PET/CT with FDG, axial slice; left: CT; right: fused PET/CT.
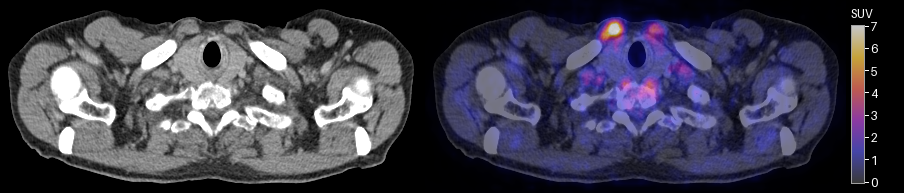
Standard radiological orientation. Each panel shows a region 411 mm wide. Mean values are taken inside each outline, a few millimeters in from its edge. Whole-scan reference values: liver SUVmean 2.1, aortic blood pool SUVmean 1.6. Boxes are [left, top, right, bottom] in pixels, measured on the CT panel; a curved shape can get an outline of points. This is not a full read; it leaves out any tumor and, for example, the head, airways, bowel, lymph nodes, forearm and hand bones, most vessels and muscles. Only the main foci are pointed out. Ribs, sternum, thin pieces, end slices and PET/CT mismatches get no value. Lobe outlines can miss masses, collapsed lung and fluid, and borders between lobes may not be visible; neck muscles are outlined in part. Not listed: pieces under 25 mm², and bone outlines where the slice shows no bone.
The slice passes through the thoracic inlet.
Outlined structures:
- Left thyroid lobe: [223, 52, 243, 78]; SUVmean 1.1, below the liver
- Right thyroid lobe: [183, 49, 197, 78]
- Left deep back muscles: [221, 127, 252, 155]; SUVmean 0.6
- Right deep back muscles: [178, 127, 207, 154]; SUVmean 0.7
- Left clavicle: [249, 41, 286, 70]; SUVmean 0.5
- Right clavicle: [141, 40, 176, 70]; SUVmean 0.3
- Left humerus: [348, 75, 371, 94]
- Right humerus: [50, 66, 84, 102]; SUVmean 0.3
- Left scapula: [314, 87, 372, 125] and [355, 126, 371, 154]; SUVmean 0.7
- Right scapula: [57, 89, 115, 123] and [58, 127, 74, 153]; SUVmean 0.5
- Vertebrae (parts of two levels): [191, 83, 230, 109] and [225, 110, 255, 129] and outline 191,112 199,113 211,130 219,125 223,116 232,118 232,120 215,135 208,135 198,123 186,117 and [171, 121, 189, 131]; SUVmean 1.9
- Right ribs: [176, 93, 185, 98] and [147, 95, 171, 109] and [161, 121, 171, 127]
- Left ribs: [262, 86, 283, 103] and [245, 107, 291, 127]
There is a focus of increased uptake in the lower neck, right of the midline (peak above SUV 7, the top of the scale), at [175, 20, 198, 42]. There is a focus of increased uptake in the lower neck, near the midline, next to the spine and the left thyroid lobe (peak SUV 4.1 in this picture), at [219, 80, 229, 94]. There is a focus of increased uptake in the lower neck, left of the midline (peak SUV 3.9 in this picture), at [223, 24, 236, 40]. At the edge of a vertebra, degenerative change or muscle can take up FDG; infection, inflammation or a tumor can look the same.